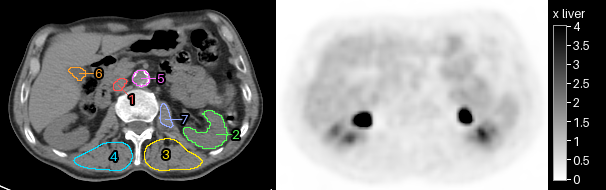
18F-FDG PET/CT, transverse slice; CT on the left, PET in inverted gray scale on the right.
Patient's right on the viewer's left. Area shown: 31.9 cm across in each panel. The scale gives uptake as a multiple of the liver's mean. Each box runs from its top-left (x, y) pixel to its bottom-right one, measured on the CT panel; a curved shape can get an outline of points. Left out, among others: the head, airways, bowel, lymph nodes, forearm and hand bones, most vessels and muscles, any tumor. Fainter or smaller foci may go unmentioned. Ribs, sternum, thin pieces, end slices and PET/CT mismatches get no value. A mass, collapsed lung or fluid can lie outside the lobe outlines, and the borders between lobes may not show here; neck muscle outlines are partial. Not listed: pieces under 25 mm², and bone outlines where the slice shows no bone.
The slice passes through the abdomen.
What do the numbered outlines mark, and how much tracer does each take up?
1: inferior vena cava
2: left kidney, mean uptake 1.8 times the liver's
3: left deep back muscles, mean uptake 0.4 times the liver's
4: right deep back muscles, mean uptake 0.5 times the liver's
5: aorta, mean uptake 0.8 times the liver's
6: gallbladder
7: left psoas
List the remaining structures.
Right kidney: (44, 114) to (89, 149); mean uptake 1.8 times the liver's
Liver: (28, 33) to (141, 131); here 1.0 times the whole liver's mean
Pancreas: (110, 59) to (128, 83); mean uptake 0.9 times the liver's
Stomach: (125, 28) to (185, 55); mean uptake 0.8 times the liver's
Right psoas: (101, 107) to (115, 130)
Vertebra: (116, 91) to (157, 122) and outline (146, 130) (149, 130) (150, 137) (141, 142) (139, 162) (135, 164) (136, 147) (131, 139) (126, 138) (126, 134) (132, 132) (138, 136)
Right ribs: (21, 84) to (27, 101) and (25, 128) to (33, 142) and (53, 150) to (65, 156)
Left ribs: (238, 63) to (245, 71) and (243, 86) to (250, 100) and (239, 124) to (247, 136) and (210, 149) to (221, 154)
On PET there is increased uptake at (182, 107) to (197, 124) and (200, 127) to (217, 142), in or next to the left kidney (highest among them: peak above 4 times the liver's mean, the top of the scale). On PET there is increased uptake at (55, 125) to (63, 135), (66, 133) to (79, 142) and (75, 111) to (96, 128), in or next to the right kidney (highest among them: peak above 4 times the liver's mean, the top of the scale).